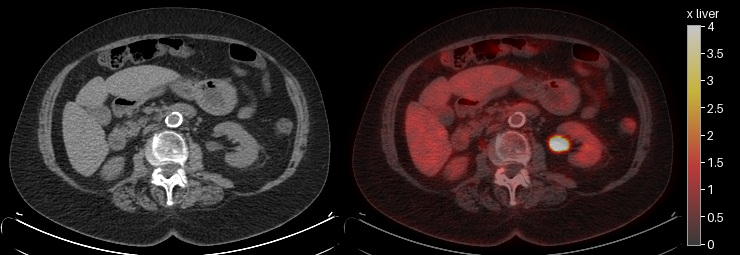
18F-FDG PET/CT, transverse slice; CT on the left, PET fused with CT on the right.
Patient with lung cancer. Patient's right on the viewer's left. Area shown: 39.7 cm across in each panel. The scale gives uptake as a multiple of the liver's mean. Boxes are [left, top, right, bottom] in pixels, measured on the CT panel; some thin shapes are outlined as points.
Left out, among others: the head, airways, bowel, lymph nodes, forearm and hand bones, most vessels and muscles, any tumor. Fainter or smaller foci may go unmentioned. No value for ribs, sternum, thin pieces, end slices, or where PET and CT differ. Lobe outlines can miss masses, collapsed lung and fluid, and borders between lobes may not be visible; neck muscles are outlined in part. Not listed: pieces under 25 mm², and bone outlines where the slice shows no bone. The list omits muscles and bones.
Abdomen.
On this slice:
- Gallbladder: [86, 105, 111, 124]; mean uptake 0.6 times the liver's
- Left kidney: [214, 122, 258, 168]; mean uptake 1.1 times the liver's
- Right kidney: [101, 157, 123, 179]; mean uptake 0.9 times the liver's
- Liver: outline 142,65 164,67 175,71 180,77 138,96 122,97 109,93 102,105 84,106 104,131 108,152 93,173 78,173 69,162 64,145 64,107 68,102 75,102 78,92 96,76 106,80 110,75 127,67; here 1.0 times the whole liver's mean
- Pancreas: [124, 115, 148, 134]; mean uptake 0.7 times the liver's
- Stomach: [172, 79, 236, 114] and outline 157,88 161,88 161,91 149,96 134,106 135,102 131,100 122,100 116,106 119,97 138,97 149,90; mean uptake 0.6 times the liver's
- Aorta: [165, 112, 182, 127]
- Inferior vena cava: [142, 125, 156, 133]
Increased uptake in or close to the left kidney lies at [206, 136, 226, 151]; peak above 4 times the liver's mean, the top of the scale.